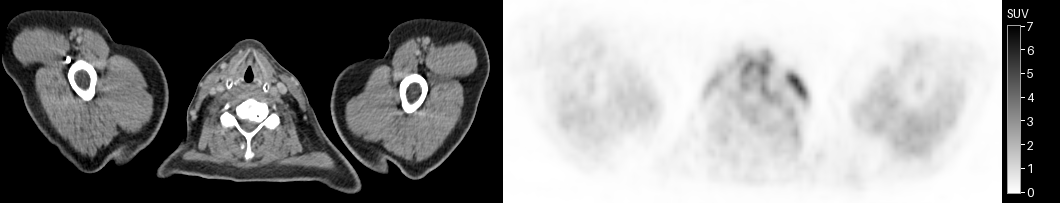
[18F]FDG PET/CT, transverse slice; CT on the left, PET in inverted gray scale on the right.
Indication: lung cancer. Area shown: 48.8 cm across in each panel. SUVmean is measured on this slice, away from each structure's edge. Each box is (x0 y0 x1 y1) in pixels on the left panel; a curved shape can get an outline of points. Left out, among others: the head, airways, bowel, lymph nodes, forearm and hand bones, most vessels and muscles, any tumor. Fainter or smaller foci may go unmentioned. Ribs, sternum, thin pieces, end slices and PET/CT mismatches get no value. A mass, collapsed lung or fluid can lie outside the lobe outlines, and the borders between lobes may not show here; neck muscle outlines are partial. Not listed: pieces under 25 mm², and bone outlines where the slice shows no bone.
Level of the middle cervical spine.
| Structure | Location | Uptake |
|---|---|---|
| left deep back muscles (part) | (258 139 274 155) | - |
| left humerus | (400 73 427 112) | SUVmean 0.8 |
| right humerus | (68 60 95 99) | SUVmean 0.8 |
| cervical vertebrae (parts of two levels) | (238 100 266 119) and (256 107 268 120) and outline 226,112 245,133 254,132 272,115 277,116 278,123 272,128 261,126 249,138 249,151 252,155 247,158 245,136 234,125 224,125 219,119 222,113 | SUVmean 1.8 |
A focus of increased uptake lies in the middle of the neck, far left of the midline, at (285 74 302 96); peak SUV 5.6 in this picture. There is a focus of increased uptake in the middle of the neck, left of the midline, in front of the spine (peak SUV 4.1 in this picture), at (257 65 263 74). Focal uptake in the middle of the neck, near the midline, in front of the spine, at (242 62 249 70): peak SUV 3.8 in this picture.